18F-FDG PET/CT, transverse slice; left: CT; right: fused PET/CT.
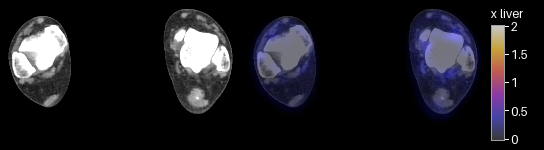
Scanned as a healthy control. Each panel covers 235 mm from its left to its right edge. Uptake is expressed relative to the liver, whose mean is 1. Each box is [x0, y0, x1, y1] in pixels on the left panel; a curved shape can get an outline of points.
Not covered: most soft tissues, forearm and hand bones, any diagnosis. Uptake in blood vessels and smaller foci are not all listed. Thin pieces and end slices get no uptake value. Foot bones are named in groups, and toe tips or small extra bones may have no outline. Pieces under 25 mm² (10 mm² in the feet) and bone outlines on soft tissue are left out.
The slice passes through the ankles or feet.
| Structure | Location | Uptake |
|---|---|---|
| left fibula | [212, 46, 228, 70] | mean uptake 0.1 times the liver's |
| right fibula | [13, 52, 35, 77] | mean uptake 0.1 times the liver's |
| left tibia | [174, 30, 184, 42] | - |
| right tibia | [18, 25, 66, 70] | mean uptake 0.1 times the liver's |
| left tarsal bones | [180, 28, 218, 72] and [192, 96, 199, 100] | mean uptake 0.1 times the liver's |
| right tarsal bones | [26, 44, 49, 61] | - |